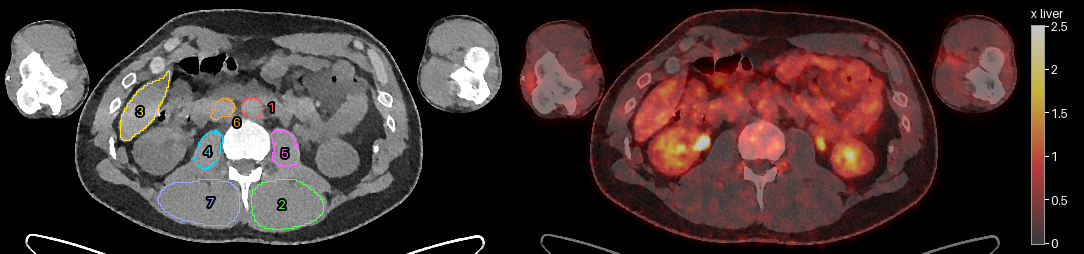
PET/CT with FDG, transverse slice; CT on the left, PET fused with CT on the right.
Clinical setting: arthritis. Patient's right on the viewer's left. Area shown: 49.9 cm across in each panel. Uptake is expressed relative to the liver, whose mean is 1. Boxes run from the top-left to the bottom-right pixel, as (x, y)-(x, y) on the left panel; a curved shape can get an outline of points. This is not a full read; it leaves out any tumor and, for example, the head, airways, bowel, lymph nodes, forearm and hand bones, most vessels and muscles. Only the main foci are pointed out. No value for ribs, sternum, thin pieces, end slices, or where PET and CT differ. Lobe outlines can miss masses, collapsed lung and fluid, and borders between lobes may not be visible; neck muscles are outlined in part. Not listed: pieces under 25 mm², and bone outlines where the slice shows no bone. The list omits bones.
Abdominal level.
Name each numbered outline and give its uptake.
1: aorta, mean uptake 0.9 times the liver's
2: left deep back muscles, mean uptake 0.2 times the liver's
3: liver, here 0.9 times the whole liver's mean
4: right psoas, mean uptake 0.1 times the liver's
5: left psoas, mean uptake 0.2 times the liver's
6: inferior vena cava, mean uptake 0.7 times the liver's
7: right deep back muscles, mean uptake 0.2 times the liver's
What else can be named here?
Left kidney: (316, 140)-(358, 176); mean uptake 1.4 times the liver's
Right kidney: (133, 128)-(185, 173); mean uptake 1.2 times the liver's
On PET there is increased uptake at (331, 151)-(338, 160), in or next to the left kidney (peak over 2.5 x liver, where the scale ends). On PET there is increased uptake at (163, 146)-(168, 150) and (179, 136)-(194, 149), in or next to the right kidney (highest among them: peak over 2.5 x liver, where the scale ends).